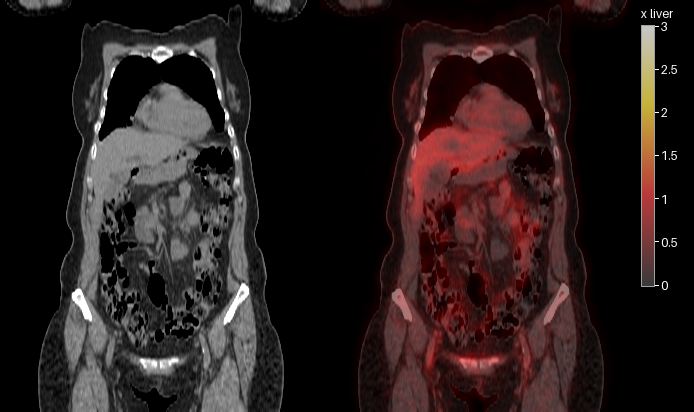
PET/CT with FDG, coronal slice; left: CT; right: fused PET/CT.
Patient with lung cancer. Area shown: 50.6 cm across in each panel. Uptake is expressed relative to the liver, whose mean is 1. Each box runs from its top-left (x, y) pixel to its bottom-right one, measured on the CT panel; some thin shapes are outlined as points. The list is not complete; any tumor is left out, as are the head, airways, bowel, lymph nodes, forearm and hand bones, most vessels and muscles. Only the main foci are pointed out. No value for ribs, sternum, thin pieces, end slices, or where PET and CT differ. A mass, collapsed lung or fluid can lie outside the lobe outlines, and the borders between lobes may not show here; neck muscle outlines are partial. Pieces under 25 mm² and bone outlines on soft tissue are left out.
The plane lies in the front part of the trunk.
Gallbladder (103, 172) to (128, 199): about 0.4 x liver. Liver outline (116, 128) (135, 128) (141, 134) (170, 134) (171, 137) (180, 137) (181, 140) (186, 140) (186, 143) (185, 146) (181, 146) (171, 155) (166, 155) (162, 161) (155, 165) (155, 168) (150, 168) (149, 164) (134, 164) (133, 168) (129, 169) (128, 174) (125, 174) (124, 171) (111, 171) (108, 186) (103, 190) (102, 194) (99, 227) (94, 227) (92, 221) (93, 200) (95, 199) (93, 165) (102, 140) (104, 137) (108, 137): mean uptake on this slice 0.8 times the whole liver's mean. The middle lobe of the right lung is at (99, 91) to (144, 136), about 0.2 x liver. Upper lobe of the left lung, (159, 56) to (223, 130), about 0.2 x liver. Upper lobe of the right lung, (109, 56) to (158, 93), about 0.2 x liver. Pancreas: (147, 175) to (159, 183). The stomach with its contents is at (139, 147) to (198, 183), about 0.5 x liver. Heart muscle: outline (187, 100) (192, 100) (193, 103) (199, 103) (200, 106) (203, 106) (208, 112) (211, 122) (207, 133) (204, 136) (199, 136) (198, 139) (192, 139) (191, 136) (188, 136) (183, 128) (180, 127) (178, 121) (179, 109). Right atrium: (139, 109) to (145, 114). Left ventricle, (185, 106) to (206, 136), about 0.5 x liver. Right ventricle, (145, 84) to (187, 136), about 0.6 x liver. Left external iliac or femoral artery at (199, 334) to (209, 364). Right external iliac or femoral artery: (106, 340) to (114, 364). The left gluteus medius is at (240, 306) to (252, 336), about 0.2 x liver. Left gluteus minimus (232, 309) to (243, 330): about 0.2 x liver. The left iliopsoas muscle is at (209, 300) to (232, 355), about 0.3 x liver. Right iliopsoas muscle (89, 315) to (107, 352): about 0.4 x liver. Left iliac bone, outline (242, 284) (248, 287) (247, 296) (234, 309) (234, 314) (231, 315) (230, 320) (227, 320) (226, 324) (224, 324) (225, 318) (232, 308) (232, 303) (235, 302) (238, 290), about 0.5 x liver. Left pubic bone near the pubic tubercle: (160, 359) to (177, 367). Right iliac bone (72, 290) to (91, 320): about 0.6 x liver. Right pubic bone near the pubic tubercle at (141, 359) to (156, 367). The sternum is at (152, 47) to (171, 61). The right ribs are at (111, 69) to (114, 77) and (104, 91) to (106, 99) and (100, 109) to (104, 118) and (95, 122) to (99, 133) and (92, 144) to (95, 158). Left ribs: (191, 53) to (195, 55) and (210, 69) to (214, 77) and (217, 91) to (220, 99) and (224, 109) to (228, 121) and (228, 128) to (233, 136) and (234, 147) to (238, 158) and (236, 178) to (238, 183).